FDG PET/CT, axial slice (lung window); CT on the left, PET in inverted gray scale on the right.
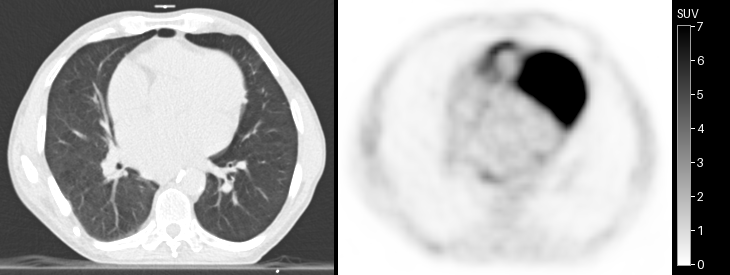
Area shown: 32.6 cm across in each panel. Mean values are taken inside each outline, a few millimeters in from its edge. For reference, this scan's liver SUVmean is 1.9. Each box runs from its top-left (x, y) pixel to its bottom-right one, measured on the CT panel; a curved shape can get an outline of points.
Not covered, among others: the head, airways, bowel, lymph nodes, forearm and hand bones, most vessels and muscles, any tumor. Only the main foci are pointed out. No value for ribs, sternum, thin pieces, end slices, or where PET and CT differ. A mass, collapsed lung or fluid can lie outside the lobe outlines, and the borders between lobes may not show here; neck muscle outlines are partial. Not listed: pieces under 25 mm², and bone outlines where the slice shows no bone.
The slice passes through the chest.
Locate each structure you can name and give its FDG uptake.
The lower lobe of the left lung is at (193, 144) to (297, 240), mean SUV 0.3, well below the liver. The lower lobe of the right lung is at (52, 158) to (158, 240), mean SUV 0.4, well below the liver. Middle lobe of the right lung, (44, 27) to (175, 171), mean SUV 0.3, well below the liver. The upper lobe of the left lung is at outline (210, 32) (245, 38) (262, 58) (288, 101) (297, 143) (261, 145) (231, 156) (221, 153) (232, 140) (241, 106) (248, 100) (246, 80) (238, 63) (229, 54) (199, 47) (184, 36), mean SUV 0.4, well below the liver. The heart muscle is at outline (209, 52) (229, 55) (238, 64) (245, 80) (245, 97) (237, 119) (226, 139) (217, 145) (213, 143) (221, 131) (221, 117) (230, 93) (226, 69) (222, 65) (212, 66) (200, 103) (196, 103) (181, 87) (196, 64), above the display maximum of SUV 7. Left atrium (124, 120) to (215, 173): mean SUV 1.2, below the liver. Right atrium (107, 63) to (148, 123): mean SUV 1.5, below the liver. The left ventricle is at (181, 66) to (229, 136), mean SUV 4.5, well above the liver. The right ventricle is at (141, 41) to (205, 83), mean SUV 3.8, well above the liver. Aorta (178, 168) to (205, 194) and (150, 88) to (174, 113): mean SUV 1.3, below the liver. Left paraspinal muscles: (179, 245) to (217, 259). Right paraspinal muscles: (129, 246) to (169, 257). Right scapula: (21, 156) to (37, 182). Sternum: (143, 15) to (187, 30). Vertebrae (parts of two levels), (143, 189) to (200, 250) and (167, 241) to (178, 250), mean SUV 1.2. Right ribs at (46, 58) to (63, 87) and (38, 117) to (45, 153) and (49, 178) to (69, 214) and outline (152, 221) (155, 223) (154, 232) (136, 245) (112, 250) (96, 245) (132, 237) (146, 229). Left ribs: (252, 40) to (277, 76) and (292, 101) to (302, 133) and (289, 166) to (300, 197) and outline (193, 220) (204, 233) (230, 243) (245, 243) (253, 238) (263, 237) (254, 247) (230, 250) (202, 241) (191, 229).